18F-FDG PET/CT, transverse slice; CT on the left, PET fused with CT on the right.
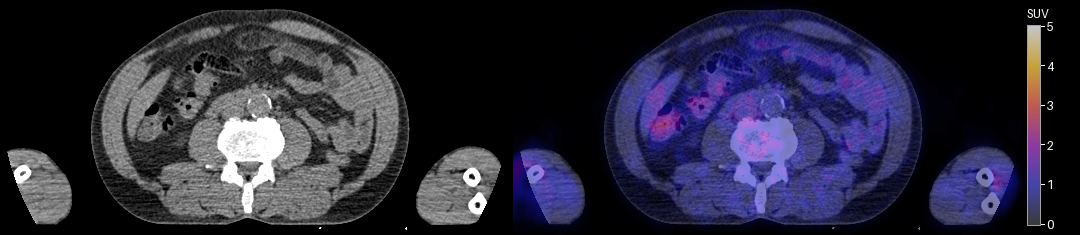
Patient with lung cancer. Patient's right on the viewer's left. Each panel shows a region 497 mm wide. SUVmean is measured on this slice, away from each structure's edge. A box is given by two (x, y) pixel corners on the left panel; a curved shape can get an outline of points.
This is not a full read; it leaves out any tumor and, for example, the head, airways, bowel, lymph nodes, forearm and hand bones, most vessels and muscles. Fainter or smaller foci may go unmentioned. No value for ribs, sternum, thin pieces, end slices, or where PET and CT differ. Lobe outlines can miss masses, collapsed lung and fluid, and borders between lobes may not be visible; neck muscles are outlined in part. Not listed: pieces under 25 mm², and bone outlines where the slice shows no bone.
The slice passes through the abdomen.
Outlined structures:
- Gallbladder: (175, 79)-(180, 86)
- Liver: outline (166, 69) (170, 72) (165, 83) (156, 97) (146, 104) (131, 137) (127, 132) (127, 112) (132, 98) (152, 76); SUVmean about 1.3
- Aorta: (246, 96)-(271, 115); SUVmean about 0.9
- Inferior vena cava: (223, 106)-(243, 117)
- Left deep back muscles: (257, 175)-(325, 215); SUVmean about 0.8
- Right deep back muscles: (169, 175)-(240, 214); SUVmean about 0.7
- Left psoas: (281, 118)-(308, 163); SUVmean about 0.7
- Right psoas: (188, 118)-(220, 161); SUVmean about 0.6
- Vertebrae (parts of two levels): (220, 118)-(283, 182) and (229, 173)-(242, 185) and (252, 173)-(267, 185) and (241, 184)-(253, 211); SUVmean about 1.1